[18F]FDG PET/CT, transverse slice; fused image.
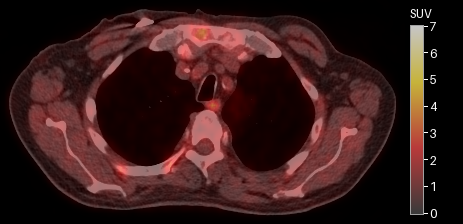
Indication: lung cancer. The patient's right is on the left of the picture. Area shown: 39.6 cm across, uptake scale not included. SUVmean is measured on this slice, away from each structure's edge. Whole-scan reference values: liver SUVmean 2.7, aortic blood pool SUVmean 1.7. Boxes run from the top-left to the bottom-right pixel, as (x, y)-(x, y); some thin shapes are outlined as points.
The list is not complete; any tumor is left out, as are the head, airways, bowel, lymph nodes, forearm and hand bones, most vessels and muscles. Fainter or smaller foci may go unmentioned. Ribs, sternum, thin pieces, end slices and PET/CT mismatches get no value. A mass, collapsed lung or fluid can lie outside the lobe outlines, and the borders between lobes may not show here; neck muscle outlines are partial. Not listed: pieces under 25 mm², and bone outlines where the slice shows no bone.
The slice passes through the chest.
On this slice:
Left lower lobe: (235, 147)-(285, 169)
Right lower lobe: (136, 160)-(162, 165)
Left upper lobe: (223, 57)-(312, 159); SUVmean about 0.4, well below the liver
Right upper lobe: (96, 50)-(202, 162); SUVmean about 0.4, well below the liver
Left deep back muscles: (209, 163)-(237, 186); SUVmean about 0.9
Right deep back muscles: (170, 161)-(200, 185); SUVmean about 0.9
Left clavicle: (239, 51)-(246, 58)
Right clavicle: (178, 43)-(191, 56)
Left scapula: outline (344, 127) (355, 128) (356, 132) (343, 139) (337, 157) (329, 165) (304, 183) (301, 195) (284, 193) (274, 195) (279, 191) (297, 187) (315, 170) (330, 161) (338, 150) (341, 129)
Right scapula: outline (47, 119) (65, 123) (69, 148) (97, 180) (117, 185) (125, 193) (110, 188) (91, 191) (88, 188) (92, 183) (90, 176) (68, 151) (63, 132) (48, 125)
Sternum: (184, 25)-(244, 48)
Vertebrae (parts of two levels): (198, 110)-(215, 117) and (186, 115)-(223, 176); SUVmean about 1.4
Right ribs: (149, 30)-(168, 49) and (103, 57)-(122, 77) and (87, 100)-(95, 122) and (90, 130)-(106, 153) and outline (182, 149) (165, 173) (127, 174) (116, 166) (155, 166) (166, 162)
Left ribs: (256, 33)-(280, 57) and (301, 78)-(317, 99) and (312, 120)-(320, 143) and (287, 152)-(306, 174)